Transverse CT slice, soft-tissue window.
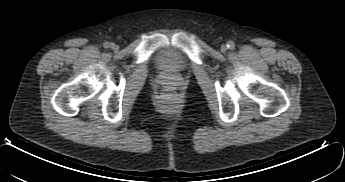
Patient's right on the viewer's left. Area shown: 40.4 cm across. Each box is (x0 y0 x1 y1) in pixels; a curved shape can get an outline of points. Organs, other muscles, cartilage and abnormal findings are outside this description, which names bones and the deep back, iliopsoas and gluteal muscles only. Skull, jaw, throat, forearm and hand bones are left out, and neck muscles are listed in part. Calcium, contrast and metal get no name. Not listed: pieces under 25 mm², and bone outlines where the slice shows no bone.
Pelvis.
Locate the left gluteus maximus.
At (195 117 290 153).
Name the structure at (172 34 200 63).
Left pubic bone.
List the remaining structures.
Right iliopsoas: (79 46 101 62)
Right femur: (52 63 111 115)
Right gluteus maximus: (49 116 150 151)
Left acetabulum and ischium: (215 81 239 122)
Left iliopsoas: (236 46 268 74)
Left femur: (228 66 288 116)
Right acetabulum and ischium: (100 77 124 122)
Right pubic bone: (135 34 161 62)